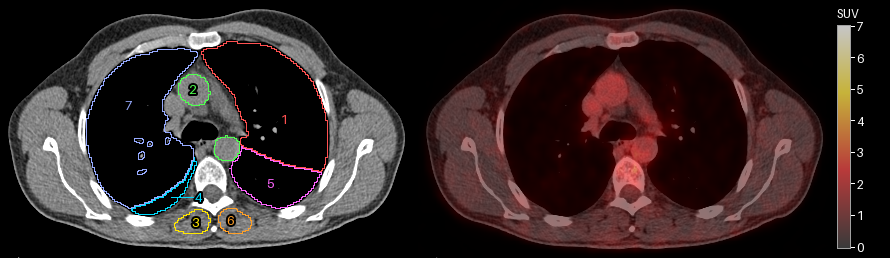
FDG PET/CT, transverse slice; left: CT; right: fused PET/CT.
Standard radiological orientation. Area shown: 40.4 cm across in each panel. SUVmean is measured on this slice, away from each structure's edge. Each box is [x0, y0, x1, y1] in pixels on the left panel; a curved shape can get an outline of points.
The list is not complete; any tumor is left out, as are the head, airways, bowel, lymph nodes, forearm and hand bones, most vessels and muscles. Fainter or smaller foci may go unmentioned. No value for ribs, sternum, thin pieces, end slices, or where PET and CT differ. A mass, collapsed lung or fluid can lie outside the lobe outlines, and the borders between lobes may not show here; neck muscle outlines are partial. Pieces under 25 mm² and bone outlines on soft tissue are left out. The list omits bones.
Chest.
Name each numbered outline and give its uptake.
1: left upper lobe, SUVmean 0.4
2: aorta, SUVmean 2.0
3: right deep back muscles, SUVmean 0.8
4: right lower lobe
5: left lower lobe, SUVmean 0.5
6: left deep back muscles, SUVmean 0.8
7: right upper lobe, SUVmean 0.4